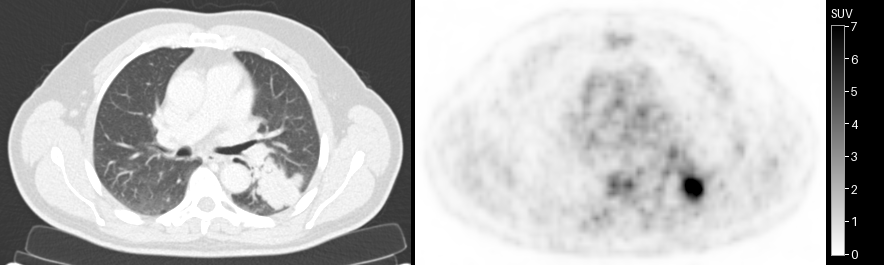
FDG PET/CT, axial slice (lung window); CT on the left, PET in inverted gray scale on the right.
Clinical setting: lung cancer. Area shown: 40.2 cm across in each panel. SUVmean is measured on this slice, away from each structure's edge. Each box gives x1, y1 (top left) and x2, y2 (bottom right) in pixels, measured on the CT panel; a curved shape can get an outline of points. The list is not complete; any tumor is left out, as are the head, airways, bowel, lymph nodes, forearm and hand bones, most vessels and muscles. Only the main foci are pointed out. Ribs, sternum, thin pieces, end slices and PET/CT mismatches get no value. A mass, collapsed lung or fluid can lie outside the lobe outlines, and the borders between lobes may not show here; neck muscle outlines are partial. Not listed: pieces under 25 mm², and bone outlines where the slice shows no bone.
The slice passes through the chest.
Left lower lobe: outline 255,178 258,179 256,192 272,207 289,207 271,215 259,215 236,205 232,194 245,191. Right lower lobe, x1=129 y1=157 x2=202 y2=215, SUVmean 0.9. Left upper lobe, x1=233 y1=51 x2=319 y2=191, SUVmean 0.6. The right upper lobe is at x1=93 y1=48 x2=192 y2=207, SUVmean 0.6. Aorta, x1=169 y1=76 x2=203 y2=110 and x1=221 y1=163 x2=249 y2=191, SUVmean 1.6. Pulmonary artery x1=172 y1=68 x2=237 y2=144: SUVmean 1.6. The left deep back muscles are at x1=210 y1=219 x2=240 y2=236, SUVmean 1.1. Right deep back muscles, x1=170 y1=219 x2=200 y2=236, SUVmean 1.3. The left scapula is at outline 357,152 363,154 360,166 349,177 342,190 321,209 312,225 306,227 317,209 344,182 352,158. The right scapula is at outline 53,148 57,148 61,152 69,184 82,197 91,202 103,220 103,224 97,222 90,205 66,183 62,169 52,159. The sternum is at x1=188 y1=33 x2=221 y2=48. Vertebrae (parts of two levels) outline 199,168 208,169 217,179 220,205 238,217 238,224 220,215 208,219 193,215 180,224 173,224 173,220 192,205 190,179 and x1=203 y1=222 x2=209 y2=232: SUVmean 3.2. Right ribs: outline 143,43 145,43 148,50 139,53 123,65 112,77 98,101 99,92 104,83 118,66 127,57 131,56 133,52 137,51 and x1=86 y1=163 x2=100 y2=195 and x1=158 y1=193 x2=190 y2=224 and x1=118 y1=211 x2=142 y2=224. Left ribs: x1=264 y1=49 x2=311 y2=99 and x1=320 y1=136 x2=326 y2=168 and x1=292 y1=189 x2=315 y2=215 and outline 224,195 239,209 266,217 271,224 247,225 229,205 224,203.
Focal uptake in the chest, left of the midline, next to the left upper lobe and the left lower lobe, at x1=264 y1=168 x2=289 y2=202: peak above SUV 7, the top of the scale. There is a focus of increased uptake in the chest, left of the midline (peak SUV 3.9 in this picture), at x1=254 y1=149 x2=261 y2=158.